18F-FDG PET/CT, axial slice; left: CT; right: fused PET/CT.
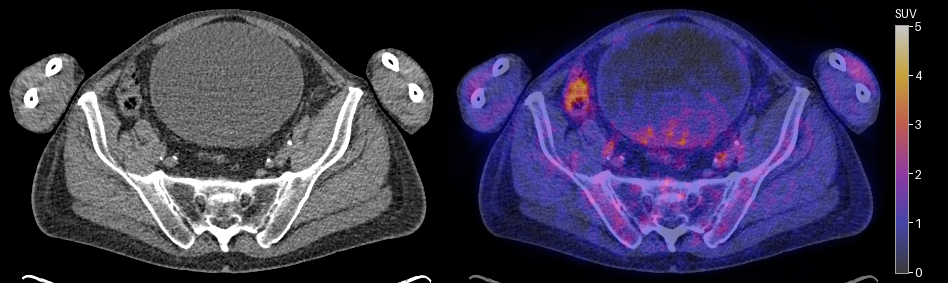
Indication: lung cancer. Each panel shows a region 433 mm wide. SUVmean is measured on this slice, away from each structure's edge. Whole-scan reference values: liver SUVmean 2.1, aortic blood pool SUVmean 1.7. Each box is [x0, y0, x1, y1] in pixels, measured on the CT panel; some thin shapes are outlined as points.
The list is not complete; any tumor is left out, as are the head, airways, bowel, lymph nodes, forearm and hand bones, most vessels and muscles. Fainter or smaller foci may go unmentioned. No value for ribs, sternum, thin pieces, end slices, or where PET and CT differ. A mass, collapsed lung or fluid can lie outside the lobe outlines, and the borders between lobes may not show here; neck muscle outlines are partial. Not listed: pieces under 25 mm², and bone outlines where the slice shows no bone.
Pelvis.
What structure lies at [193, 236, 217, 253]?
Right deep back muscles, SUVmean about 1.0.
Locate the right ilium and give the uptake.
Outline 89,91 95,94 106,144 112,156 136,174 159,172 160,188 185,226 186,236 192,237 189,247 181,247 167,236 138,191 99,156 86,114 78,104 81,95; SUVmean about 1.5.
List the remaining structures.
Left gluteus minimus: outline 360,102 365,103 372,115 362,150 351,162 324,176 324,171 349,145 353,114; SUVmean about 1.2
Left deep back muscles: [232, 236, 257, 255]; SUVmean about 1.2
Left gluteus medius: outline 372,122 379,123 385,137 386,164 379,184 363,198 301,219 301,212 310,197 333,175 363,156; SUVmean about 1.0
Right gluteus maximus: outline 75,202 94,206 157,232 168,242 169,250 160,250 125,231 79,215 72,207; SUVmean about 0.7
Left iliac vein: [273, 148, 288, 165]
Right iliopsoas: [103, 109, 157, 171]; SUVmean about 1.1
Left iliac artery: [286, 139, 289, 148]
Right gluteus minimus: outline 78,115 83,117 92,148 111,171 101,170 84,158 76,128; SUVmean about 1.1
Sacrum: [160, 174, 285, 250]; SUVmean about 1.4
Right iliac artery: [156, 143, 165, 159]
Right gluteus medius: [64, 137, 146, 219]; SUVmean about 0.9
Urinary bladder: [148, 22, 303, 148]; peak SUV 3.5 in this picture
Left iliopsoas: [289, 91, 346, 168]; SUVmean about 0.9
Left ilium: outline 349,88 359,88 362,94 352,114 345,150 314,180 299,213 285,233 268,247 263,247 258,236 269,225 276,202 283,193 286,185 284,174 302,171 320,158 332,139; SUVmean about 1.4
Left gluteus maximus: outline 383,195 386,197 385,207 371,218 313,239 295,250 276,253 275,249 303,226 359,208; SUVmean about 0.8